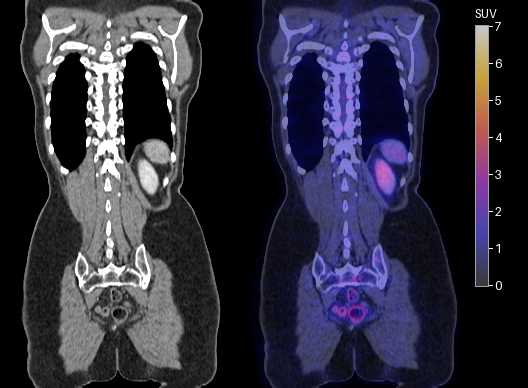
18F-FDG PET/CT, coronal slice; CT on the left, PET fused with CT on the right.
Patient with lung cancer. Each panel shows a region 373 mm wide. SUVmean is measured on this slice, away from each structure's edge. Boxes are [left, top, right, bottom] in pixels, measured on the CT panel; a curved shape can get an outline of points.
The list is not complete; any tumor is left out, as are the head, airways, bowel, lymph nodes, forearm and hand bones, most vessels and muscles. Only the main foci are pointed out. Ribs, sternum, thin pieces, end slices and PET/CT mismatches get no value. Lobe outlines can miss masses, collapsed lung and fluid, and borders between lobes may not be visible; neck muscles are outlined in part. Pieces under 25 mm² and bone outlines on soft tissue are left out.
The plane lies in the back part of the trunk.
Left kidney, [138, 159, 157, 192], SUVmean 2.8. The left lower lobe is at [122, 43, 171, 158], SUVmean 0.5. Right lower lobe, [51, 60, 86, 168], SUVmean 0.6. Right upper lobe: [66, 56, 76, 59]. The spleen is at [144, 141, 168, 162], SUVmean 1.8. The left deep back muscles are at [111, 174, 142, 263] and [110, 21, 126, 51], SUVmean 0.9. The right deep back muscles are at [69, 150, 106, 269] and [87, 22, 105, 59], SUVmean 0.8. The left gluteus maximus is at [130, 259, 178, 366], SUVmean 0.8. Right gluteus maximus [61, 264, 100, 368]: SUVmean 0.8. Left ilium [135, 244, 148, 288]: SUVmean 1.5. Right ilium [75, 253, 87, 280]: SUVmean 1.1. The sacrum is at [82, 262, 141, 291], SUVmean 1.5. Left scapula at outline 183,15 185,17 184,21 173,43 175,49 175,76 172,81 171,75 174,66 173,43 169,36 162,35 157,26 160,26 165,34 171,36 175,33. The right scapula is at outline 43,15 52,30 60,30 75,24 67,33 62,31 52,37 48,61 47,56 51,43 43,25. Vertebrae (parts of 16 levels), [107, 21, 109, 27] and [106, 32, 109, 38] and [104, 41, 109, 50] and [87, 47, 94, 53] and [116, 47, 122, 55] and [99, 52, 112, 61] and [87, 62, 121, 76] and [89, 75, 103, 89] and [108, 75, 117, 85] and [109, 86, 117, 98] and [91, 88, 101, 104] and [108, 101, 117, 119] and [91, 103, 103, 119] and [92, 118, 117, 138] and [92, 139, 98, 145] and [97, 139, 119, 153] and [113, 150, 120, 162] and [94, 154, 97, 160] and [101, 159, 114, 173] and [104, 178, 110, 190] and [106, 201, 109, 211] and [106, 221, 110, 235] and [106, 238, 112, 246] and [106, 249, 111, 258], SUVmean 1.8. The right ribs are at [60, 43, 84, 50] and [54, 56, 63, 65] and [80, 58, 89, 66] and [85, 71, 90, 80] and [48, 73, 55, 83] and [87, 86, 92, 95] and [46, 94, 50, 104] and [87, 101, 92, 110] and [46, 116, 50, 128] and [85, 118, 91, 125] and [85, 137, 89, 147] and [49, 144, 53, 153] and [94, 156, 97, 162] and [60, 165, 68, 173]. The left ribs are at [132, 32, 156, 42] and [123, 45, 131, 51] and [151, 47, 161, 55] and [121, 60, 125, 66] and [159, 62, 164, 68] and [118, 71, 122, 80] and [162, 77, 167, 89] and [118, 86, 122, 95] and [167, 99, 170, 111] and [117, 99, 122, 110] and [118, 118, 122, 125] and [170, 124, 174, 134] and [120, 135, 123, 143] and [171, 152, 174, 160] and [113, 152, 122, 164] and [163, 178, 167, 185].